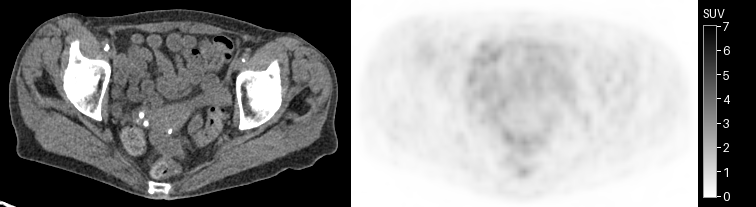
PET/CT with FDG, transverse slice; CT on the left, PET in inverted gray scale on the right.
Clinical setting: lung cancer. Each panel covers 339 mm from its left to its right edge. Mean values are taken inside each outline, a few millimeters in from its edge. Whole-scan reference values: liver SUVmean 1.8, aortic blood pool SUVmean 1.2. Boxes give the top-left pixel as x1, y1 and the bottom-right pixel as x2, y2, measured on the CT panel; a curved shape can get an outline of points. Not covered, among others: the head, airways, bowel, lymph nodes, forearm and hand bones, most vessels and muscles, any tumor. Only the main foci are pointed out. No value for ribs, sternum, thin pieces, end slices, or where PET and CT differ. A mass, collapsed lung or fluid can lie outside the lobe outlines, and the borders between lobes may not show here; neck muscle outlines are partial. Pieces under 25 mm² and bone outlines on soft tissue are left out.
Pelvic level.
Left external iliac or femoral artery: x1=242 y1=52 x2=249 y2=60. The right external iliac or femoral artery is at x1=102 y1=41 x2=109 y2=50. The left external iliac or femoral vein is at x1=231 y1=58 x2=243 y2=70. Right external iliac or femoral vein at x1=107 y1=48 x2=115 y2=57. Left gluteus maximus, outline 315,118 320,118 320,131 307,144 217,181 198,181 199,172 221,155 262,135, SUVmean 0.5. The right gluteus maximus is at outline 24,100 66,118 101,141 132,169 135,181 124,181 109,171 45,147 22,114, SUVmean 0.5. Left gluteus medius x1=291 y1=66 x2=327 y2=122: SUVmean 0.5. Right gluteus medius, x1=21 y1=40 x2=49 y2=102, SUVmean 0.5. Left gluteus minimus x1=279 y1=60 x2=306 y2=114: SUVmean 0.6. Right gluteus minimus, x1=45 y1=41 x2=67 y2=102, SUVmean 0.6. Left iliopsoas x1=247 y1=40 x2=289 y2=68: SUVmean 0.8. Right iliopsoas, x1=68 y1=23 x2=103 y2=57, SUVmean 0.7. Left ilium and acetabulum, x1=236 y1=60 x2=281 y2=128, SUVmean 0.8. Right ilium and acetabulum x1=64 y1=41 x2=110 y2=119: SUVmean 0.7. Coccyx or lowest sacrum: x1=148 y1=182 x2=169 y2=193.